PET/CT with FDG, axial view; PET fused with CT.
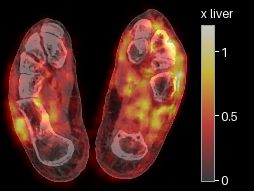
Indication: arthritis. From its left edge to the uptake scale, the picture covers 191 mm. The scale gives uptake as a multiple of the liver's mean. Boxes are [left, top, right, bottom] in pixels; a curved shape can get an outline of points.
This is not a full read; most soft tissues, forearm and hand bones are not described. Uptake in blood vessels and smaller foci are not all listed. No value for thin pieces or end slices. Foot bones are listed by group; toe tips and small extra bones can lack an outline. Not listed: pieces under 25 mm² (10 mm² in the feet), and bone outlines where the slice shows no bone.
The slice passes through the ankles or feet.
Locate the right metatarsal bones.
At [42, 23, 61, 36] and [28, 32, 38, 42].
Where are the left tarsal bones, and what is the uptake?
At [128, 37, 174, 102] and [111, 131, 147, 160]; mean uptake 0.2 times the liver's.
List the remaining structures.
Left metatarsal bones: [132, 18, 174, 56]; mean uptake 0.4 times the liver's away from the focus
Right tarsal bones: [17, 31, 73, 166]; mean uptake 0.2 times the liver's
A focus of increased uptake lies at the edge of the left metatarsal bones, at [165, 38, 182, 65]; peak above 1.2 times the liver's mean, the top of the scale. A focus of increased uptake lies in the left ankle or foot, next to the left tarsal bones, at [173, 69, 182, 92]; peak above 1.2 times the liver's mean, the top of the scale. A focus of increased uptake lies in the right ankle or foot, next to the right tarsal bones, at [16, 119, 23, 136]; peak uptake 1.0 times the liver's mean. A blood vessel, other physiologic uptake, inflammation or a lesion can look like this.